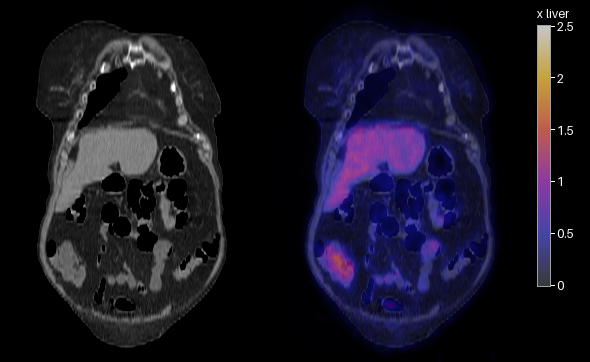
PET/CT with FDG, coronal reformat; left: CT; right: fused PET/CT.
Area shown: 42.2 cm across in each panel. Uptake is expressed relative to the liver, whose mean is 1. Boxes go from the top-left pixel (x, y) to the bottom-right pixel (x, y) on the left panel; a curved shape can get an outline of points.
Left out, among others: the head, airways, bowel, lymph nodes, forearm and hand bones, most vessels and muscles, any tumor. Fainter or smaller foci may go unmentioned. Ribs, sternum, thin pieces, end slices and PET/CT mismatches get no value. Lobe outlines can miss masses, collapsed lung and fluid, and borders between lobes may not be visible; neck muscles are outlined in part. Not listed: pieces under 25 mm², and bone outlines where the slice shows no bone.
The plane lies in the front part of the trunk.
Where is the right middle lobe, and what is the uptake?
Outline (113, 81) (118, 81) (118, 89) (115, 90) (115, 93) (109, 97) (108, 102) (105, 102) (98, 111) (90, 115) (85, 124) (80, 124) (85, 118) (90, 94) (95, 93) (97, 84) (112, 84); mean uptake 0.2 times the liver's.
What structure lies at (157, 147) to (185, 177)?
Stomach, mean uptake 0.2 times the liver's.
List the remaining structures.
Right upper lobe: (97, 72) to (126, 83)
Sternum: (127, 44) to (145, 68)
Liver: (56, 128) to (156, 211); mean uptake on this slice 0.9 times the whole liver's mean